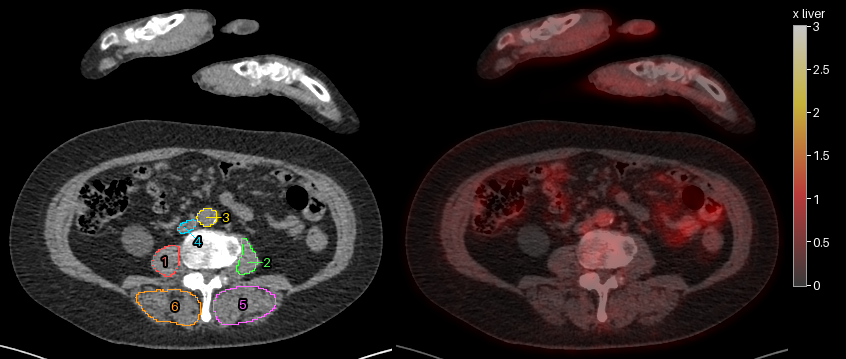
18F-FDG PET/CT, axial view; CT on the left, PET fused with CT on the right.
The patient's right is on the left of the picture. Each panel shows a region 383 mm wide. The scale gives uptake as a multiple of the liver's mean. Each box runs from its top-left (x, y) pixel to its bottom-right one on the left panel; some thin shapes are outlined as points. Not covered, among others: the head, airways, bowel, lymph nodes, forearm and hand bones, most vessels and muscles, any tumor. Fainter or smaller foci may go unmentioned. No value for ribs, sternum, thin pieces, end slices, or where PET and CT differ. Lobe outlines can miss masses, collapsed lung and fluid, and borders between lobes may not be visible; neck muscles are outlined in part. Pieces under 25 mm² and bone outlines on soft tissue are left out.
Abdomen.
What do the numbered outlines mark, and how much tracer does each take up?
1: right psoas, mean uptake 0.2 times the liver's
2: left psoas, mean uptake 0.2 times the liver's
3: aorta, mean uptake 0.8 times the liver's
4: inferior vena cava
5: left deep back muscles, mean uptake 0.2 times the liver's
6: right deep back muscles, mean uptake 0.2 times the liver's
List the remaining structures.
Vertebrae (parts of two levels): (181, 231) to (234, 268) and (185, 272) to (201, 285) and outline (199, 277) (204, 285) (215, 278) (220, 283) (220, 287) (210, 291) (207, 321) (202, 319) (204, 295) (198, 288) (193, 290) (188, 287); mean uptake 0.5 times the liver's